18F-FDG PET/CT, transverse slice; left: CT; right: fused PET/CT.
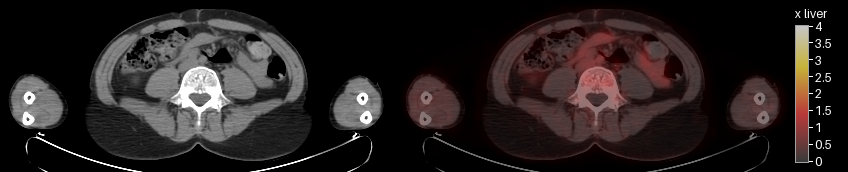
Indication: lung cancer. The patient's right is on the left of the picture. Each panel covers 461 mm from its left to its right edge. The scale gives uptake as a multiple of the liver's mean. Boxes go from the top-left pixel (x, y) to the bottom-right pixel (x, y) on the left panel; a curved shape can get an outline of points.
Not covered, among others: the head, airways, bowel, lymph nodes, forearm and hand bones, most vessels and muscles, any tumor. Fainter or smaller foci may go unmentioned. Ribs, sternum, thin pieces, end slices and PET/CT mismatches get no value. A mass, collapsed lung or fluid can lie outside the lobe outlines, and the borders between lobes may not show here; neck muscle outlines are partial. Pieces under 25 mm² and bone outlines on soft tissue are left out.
The slice passes through the abdomen.
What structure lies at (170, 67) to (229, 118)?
Vertebra, mean uptake 0.8 times the liver's.
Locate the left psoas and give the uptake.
At (223, 69) to (253, 97); mean uptake 0.2 times the liver's.
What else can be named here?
Right deep back muscles: (147, 107) to (195, 139); mean uptake 0.3 times the liver's
Left deep back muscles: (204, 109) to (250, 140); mean uptake 0.2 times the liver's
Right psoas: (146, 66) to (178, 96); mean uptake 0.2 times the liver's
Right common iliac artery: (189, 53) to (195, 59)
Left common iliac artery: (199, 56) to (205, 62)